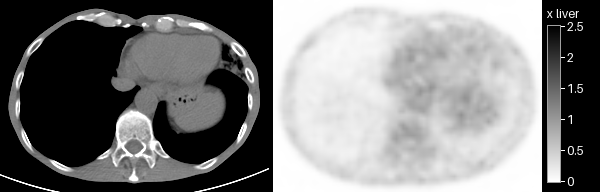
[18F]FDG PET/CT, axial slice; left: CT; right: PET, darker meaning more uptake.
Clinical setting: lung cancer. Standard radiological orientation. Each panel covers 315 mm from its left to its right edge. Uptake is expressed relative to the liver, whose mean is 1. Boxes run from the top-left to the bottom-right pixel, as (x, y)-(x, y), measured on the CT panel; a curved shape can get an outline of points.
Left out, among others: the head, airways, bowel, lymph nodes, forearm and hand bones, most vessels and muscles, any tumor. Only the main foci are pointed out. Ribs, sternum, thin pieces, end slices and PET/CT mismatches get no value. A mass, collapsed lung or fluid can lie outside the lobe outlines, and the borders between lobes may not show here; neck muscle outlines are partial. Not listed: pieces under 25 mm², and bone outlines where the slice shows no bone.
Lower chest and upper abdomen.
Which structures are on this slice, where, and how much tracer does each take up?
Left lower lobe, outline (219, 70) (236, 76) (247, 89) (246, 112) (237, 134) (219, 153) (201, 162) (177, 159) (163, 148) (161, 141) (155, 136) (154, 118) (158, 105) (162, 102) (165, 124) (178, 136) (197, 135) (214, 129) (222, 123) (229, 107) (226, 91) (209, 79), mean uptake 0.3 times the liver's. Right lower lobe (21, 54)-(138, 165): mean uptake 0.2 times the liver's. Right middle lobe, (32, 21)-(141, 67), mean uptake 0.1 times the liver's. Stomach: (170, 86)-(207, 125). Myocardium: (175, 37)-(220, 78). Right atrium: (125, 62)-(135, 73). The left ventricle is at (192, 41)-(216, 67), mean uptake 0.6 times the liver's. Right ventricle, (134, 34)-(199, 75), mean uptake 0.7 times the liver's. Aorta, (135, 90)-(157, 112), mean uptake 0.8 times the liver's. The inferior vena cava is at (112, 77)-(134, 90), mean uptake 0.8 times the liver's. Left deep back muscles, (139, 161)-(186, 181), mean uptake 0.3 times the liver's. Right deep back muscles (85, 161)-(128, 179): mean uptake 0.3 times the liver's. The vertebrae (parts of two levels) are at (112, 111)-(155, 167) and (130, 171)-(136, 180), mean uptake 0.8 times the liver's. The right ribs are at (27, 40)-(41, 54) and (16, 72)-(22, 88) and (16, 100)-(19, 116) and (22, 131)-(30, 148) and (97, 150)-(112, 158) and (50, 160)-(70, 170). Left ribs: (232, 43)-(245, 56) and (245, 68)-(252, 82) and (248, 94)-(251, 108) and (237, 123)-(246, 141) and (155, 142)-(168, 157) and (196, 158)-(216, 168).